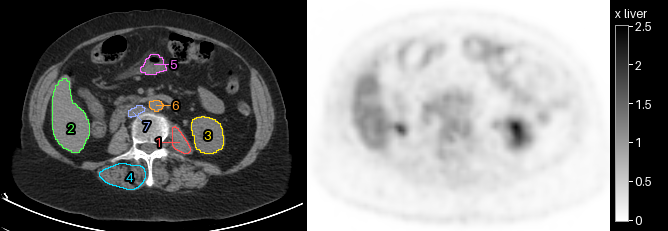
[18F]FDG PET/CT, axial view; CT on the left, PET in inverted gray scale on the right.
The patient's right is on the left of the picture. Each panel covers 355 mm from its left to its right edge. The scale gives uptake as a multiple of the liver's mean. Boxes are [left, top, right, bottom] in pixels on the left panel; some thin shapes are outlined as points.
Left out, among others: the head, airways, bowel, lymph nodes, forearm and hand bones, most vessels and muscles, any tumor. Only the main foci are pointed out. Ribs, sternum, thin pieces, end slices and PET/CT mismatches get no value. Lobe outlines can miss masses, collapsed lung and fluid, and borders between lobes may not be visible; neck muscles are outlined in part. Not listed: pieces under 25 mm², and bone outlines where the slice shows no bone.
Abdominal level.
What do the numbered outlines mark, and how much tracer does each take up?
1: left psoas, mean uptake 0.3 times the liver's
2: liver, here 1.0 times the whole liver's mean
3: left kidney, mean uptake 1.4 times the liver's
4: right deep back muscles, mean uptake 0.3 times the liver's
5: stomach, mean uptake 0.2 times the liver's
6: aorta
7: inferior vena cava
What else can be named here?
Pancreas: [118, 95, 136, 102]
Left deep back muscles: [154, 160, 202, 190]; mean uptake 0.3 times the liver's
Right psoas: [109, 127, 127, 153]; mean uptake 0.4 times the liver's
Vertebra: outline 144,114 163,118 167,127 166,136 160,142 145,141 134,145 137,150 147,155 162,149 167,152 152,159 150,185 147,184 149,170 144,158 120,158 112,161 127,153 134,145 133,123; mean uptake 0.9 times the liver's
Increased uptake in or close to the left kidney lies at [206, 124, 212, 133]; peak uptake 2.4 times the liver's mean.